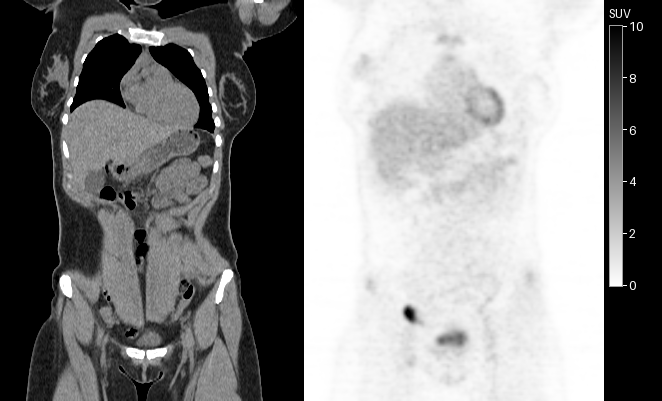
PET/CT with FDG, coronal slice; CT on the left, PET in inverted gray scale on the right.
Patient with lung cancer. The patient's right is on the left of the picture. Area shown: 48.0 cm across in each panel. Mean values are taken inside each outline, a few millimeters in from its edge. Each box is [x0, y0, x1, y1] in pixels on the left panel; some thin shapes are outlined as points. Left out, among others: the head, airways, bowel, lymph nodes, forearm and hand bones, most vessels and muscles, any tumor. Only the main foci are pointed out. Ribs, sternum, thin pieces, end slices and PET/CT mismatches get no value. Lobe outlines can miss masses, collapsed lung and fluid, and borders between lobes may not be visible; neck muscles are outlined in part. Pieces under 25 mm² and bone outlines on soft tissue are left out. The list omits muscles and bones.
The plane lies in the front part of the trunk.
[{"structure": "urinary bladder", "location": "[137, 332, 159, 346]", "uptake": "peak SUV 6.0 in this picture"}, {"structure": "gallbladder", "location": "[84, 171, 103, 194]", "uptake": "SUVmean about 1.7, below the liver"}, {"structure": "liver", "location": "[68, 101, 175, 190]", "uptake": "SUVmean about 2.5"}, {"structure": "left lower lobe", "location": "[206, 129, 212, 132]"}, {"structure": "right middle lobe", "location": "[71, 67, 126, 110]", "uptake": "SUVmean about 0.6, well below the liver"}, {"structure": "left upper lobe", "location": "outline 166,45 175,45 186,51 193,65 198,69 205,86 213,128 195,126 199,121 201,111 197,97 166,66 157,63 149,50 150,47 165,47", "uptake": "SUVmean about 0.6, well below the liver"}, {"structure": "right upper lobe", "location": "[84, 36, 140, 68]", "uptake": "SUVmean about 0.5, well below the liver"}, {"structure": "stomach", "location": "outline 176,129 187,129 198,135 198,145 192,153 171,156 154,170 138,170 123,181 113,175 113,169 123,165 126,167 132,163 133,165 138,159 142,159 143,154 150,148 163,141", "uptake": "SUVmean about 1.2, below the liver"}, {"structure": "myocardium", "location": "outline 173,82 187,86 198,103 198,117 192,125 173,125 164,119 160,111 159,96 163,88", "uptake": "SUVmean about 3.1, above the liver"}, {"structure": "right atrium", "location": "[121, 67, 138, 102]", "uptake": "SUVmean about 1.5, below the liver"}, {"structure": "left ventricle", "location": "[169, 88, 194, 123]", "uptake": "SUVmean about 2.6, similar to the liver"}, {"structure": "right ventricle", "location": "[134, 66, 173, 121]", "uptake": "SUVmean about 2.0, below the liver"}, {"structure": "left external iliac or femoral artery", "location": "[185, 326, 193, 348]"}, {"structure": "right external iliac or femoral artery", "location": "[98, 332, 102, 342]"}, {"structure": "left external iliac or femoral vein", "location": "[181, 334, 187, 349]"}]
There is also increased uptake at [99, 305, 112, 321] (peak over SUV 10, where the scale ends), outside the named organs.